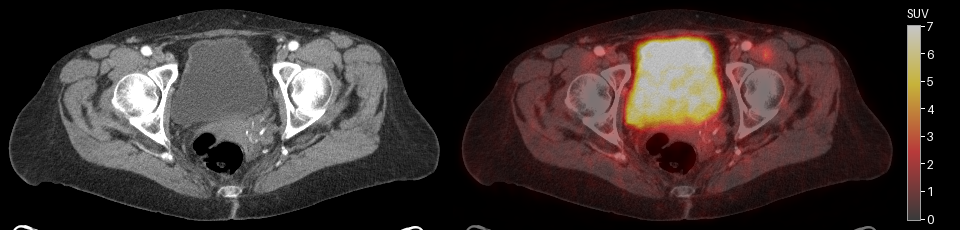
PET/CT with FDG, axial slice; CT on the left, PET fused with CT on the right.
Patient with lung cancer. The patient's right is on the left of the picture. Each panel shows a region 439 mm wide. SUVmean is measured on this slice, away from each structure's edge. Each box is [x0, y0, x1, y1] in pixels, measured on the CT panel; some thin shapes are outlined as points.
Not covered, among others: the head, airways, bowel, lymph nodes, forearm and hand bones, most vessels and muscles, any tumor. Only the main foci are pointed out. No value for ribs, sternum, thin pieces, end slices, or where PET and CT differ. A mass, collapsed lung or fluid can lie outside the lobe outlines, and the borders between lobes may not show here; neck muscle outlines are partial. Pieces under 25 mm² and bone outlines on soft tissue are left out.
The slice passes through the pelvis.
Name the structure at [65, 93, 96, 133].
Right gluteus medius, SUVmean about 0.8.
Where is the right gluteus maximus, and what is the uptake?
Outline 79,134 99,142 124,143 181,168 201,183 204,195 199,198 185,195 144,173 91,161 77,150 74,140; SUVmean about 0.7.
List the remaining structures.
Left gluteus medius: [343, 70, 381, 126]; SUVmean about 0.8
Right gluteus minimus: [89, 108, 108, 124]
Right femoral artery: [142, 47, 150, 55]
Right hip bone around the acetabulum: outline 169,63 176,63 178,75 170,83 165,96 162,129 167,146 163,146 129,119 150,110 156,94 159,95 159,87 146,76 148,71; SUVmean about 0.9
Left hip bone around the acetabulum: outline 277,62 298,65 301,72 293,84 288,83 288,92 293,91 295,98 306,107 324,111 309,126 288,138 282,138 286,127 286,105 279,80 273,73 273,63; SUVmean about 0.9
Coccyx or lowest sacrum: [223, 187, 236, 196]
Left iliopsoas: [296, 40, 335, 62]; SUVmean about 1.6
Left femur: [292, 68, 331, 109]; SUVmean about 0.4
Right external iliac or femoral vein: [153, 50, 164, 61]
Left external iliac or femoral artery: [288, 40, 298, 50]
Right femur: [112, 73, 157, 117]; SUVmean about 0.5
Left gluteus maximus: outline 370,122 375,123 376,142 369,152 330,162 276,189 260,190 260,177 278,168 289,157 336,131; SUVmean about 0.7
Left external iliac or femoral vein: [277, 47, 288, 59]
Left gluteus minimus: outline 350,65 356,70 352,92 341,112 330,116 330,111 345,84 346,68; SUVmean about 0.8
Right iliopsoas: [109, 48, 144, 67]; SUVmean about 1.0
Urinary bladder: [173, 39, 265, 122]; peak over SUV 7, where the scale ends